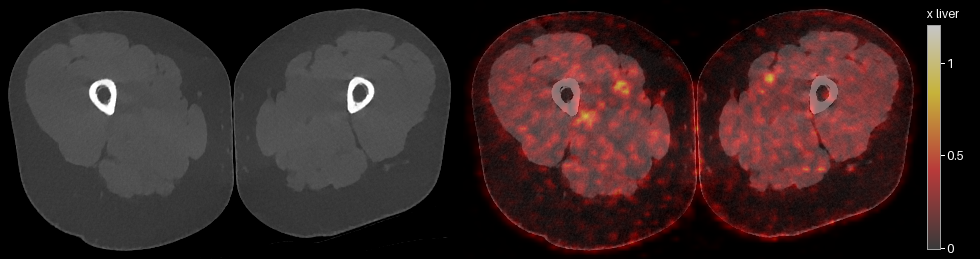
FDG PET/CT, axial view (bone window); left: CT; right: fused PET/CT.
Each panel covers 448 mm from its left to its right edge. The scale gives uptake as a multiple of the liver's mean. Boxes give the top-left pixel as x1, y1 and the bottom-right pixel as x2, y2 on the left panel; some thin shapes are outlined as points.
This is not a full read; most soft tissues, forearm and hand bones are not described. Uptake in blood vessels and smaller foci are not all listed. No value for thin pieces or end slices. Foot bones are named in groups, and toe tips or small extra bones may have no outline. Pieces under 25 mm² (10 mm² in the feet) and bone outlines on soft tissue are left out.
Thigh level.
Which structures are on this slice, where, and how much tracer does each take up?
On this slice:
Left femur: x1=347 y1=74 x2=375 y2=113; mean uptake 0.1 times the liver's
Right femur: x1=87 y1=75 x2=117 y2=114; mean uptake 0.1 times the liver's